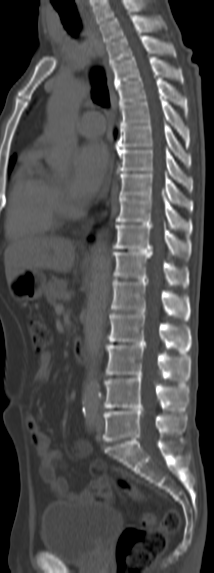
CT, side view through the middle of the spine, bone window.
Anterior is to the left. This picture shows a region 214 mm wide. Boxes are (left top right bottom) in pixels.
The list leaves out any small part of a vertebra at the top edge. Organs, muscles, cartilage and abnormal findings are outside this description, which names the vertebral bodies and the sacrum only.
Vertebral levels from the top down:
- T1: (94 3 110 20)
- T2: (102 21 120 39)
- T3: (107 41 130 59)
- T4: (113 60 138 81)
- T5: (117 81 144 101)
- T6: (122 102 149 124)
- T7: (119 126 151 146)
- T8: (121 150 151 170)
- T9: (122 174 151 194)
- T10: (119 201 149 221)
- T11: (116 225 149 248)
- T12: (115 252 146 278)
- L1: (111 282 146 308)
- L2: (110 315 144 341)
- L3: (107 345 143 374)
- L4: (106 378 140 407)
- L5: (105 411 140 440)
- Sacrum and coccyx: (105 438 195 563)